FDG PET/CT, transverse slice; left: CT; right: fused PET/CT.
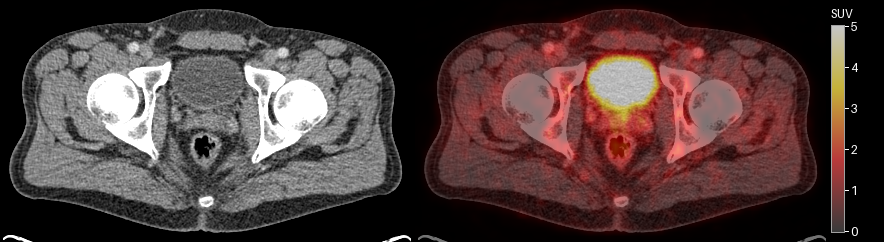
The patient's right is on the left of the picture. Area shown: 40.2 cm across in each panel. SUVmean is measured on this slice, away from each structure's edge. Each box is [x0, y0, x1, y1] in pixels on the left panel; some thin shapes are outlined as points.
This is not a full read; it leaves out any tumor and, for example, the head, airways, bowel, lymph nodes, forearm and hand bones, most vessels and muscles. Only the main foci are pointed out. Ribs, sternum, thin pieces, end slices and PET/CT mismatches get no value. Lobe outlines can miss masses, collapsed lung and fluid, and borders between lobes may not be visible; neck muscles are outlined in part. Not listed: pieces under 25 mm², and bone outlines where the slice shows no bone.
Pelvic level.
| Structure | Location | Uptake |
|---|---|---|
| urinary bladder | [172, 56, 242, 106] | peak above SUV 5, the top of the scale |
| left femoral artery | [277, 47, 287, 57] | - |
| right external iliac or femoral artery | [128, 43, 138, 52] | - |
| left external iliac or femoral vein | [264, 50, 276, 65] | - |
| right external iliac or femoral vein | [139, 44, 152, 59] | - |
| left gluteus maximus | [227, 143, 383, 209] | SUVmean 0.6 |
| right gluteus maximus | [30, 143, 180, 208] | SUVmean 0.5 |
| left gluteus medius | [331, 113, 367, 152] | SUVmean 1.0 |
| right gluteus medius | [39, 90, 78, 145] | SUVmean 0.8 |
| left gluteus minimus | outline 345,93 349,95 346,117 335,131 322,139 322,133 333,120 | - |
| right gluteus minimus | outline 71,104 88,124 106,137 94,140 82,134 71,120 68,111 | SUVmean 0.9 |
| left iliopsoas | [293, 50, 329, 75] | SUVmean 0.7 |
| right iliopsoas | [90, 43, 127, 66] | SUVmean 0.8 |
| left hip bone around the acetabulum | outline 245,64 284,76 283,88 277,88 269,95 267,112 274,123 280,121 300,132 295,142 276,149 258,162 251,158 261,139 259,104 256,90 245,77 | SUVmean 1.3 |
| right hip bone around the acetabulum | outline 168,61 169,75 156,90 150,123 150,137 156,150 153,157 117,137 108,129 108,124 129,118 133,113 133,116 138,115 144,108 144,90 133,80 130,82 131,70 163,66 | SUVmean 1.3 |
| coccyx or lowest sacrum | [199, 197, 212, 206] | - |
| left femur | [274, 79, 327, 133] | SUVmean 0.5 |
| right femur | [87, 73, 138, 124] | SUVmean 0.5 |